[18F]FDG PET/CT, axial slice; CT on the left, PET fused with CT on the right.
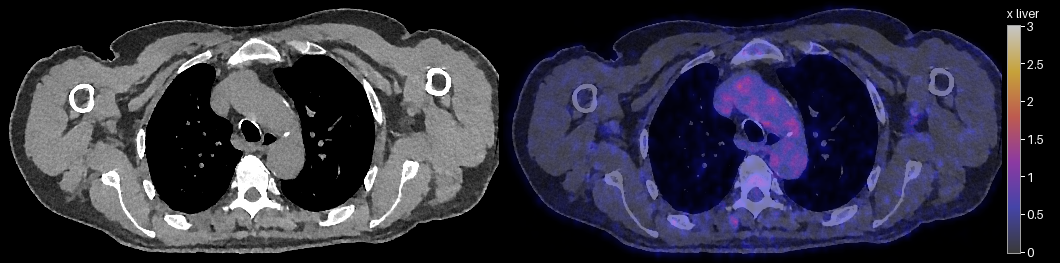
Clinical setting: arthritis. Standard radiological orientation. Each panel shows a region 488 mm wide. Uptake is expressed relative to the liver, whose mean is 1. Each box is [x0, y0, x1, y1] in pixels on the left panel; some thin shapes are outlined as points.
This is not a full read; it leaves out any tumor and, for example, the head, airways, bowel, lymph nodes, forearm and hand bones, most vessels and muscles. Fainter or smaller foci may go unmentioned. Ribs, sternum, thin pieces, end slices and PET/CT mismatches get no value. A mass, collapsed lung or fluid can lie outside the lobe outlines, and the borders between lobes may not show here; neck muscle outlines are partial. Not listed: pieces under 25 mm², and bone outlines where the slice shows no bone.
Chest.
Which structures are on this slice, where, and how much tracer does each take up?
[{"structure": "left lower lobe", "location": "[282, 175, 348, 211]", "uptake": "mean uptake 0.1 times the liver's"}, {"structure": "left upper lobe", "location": "[274, 53, 374, 197]", "uptake": "mean uptake 0.2 times the liver's"}, {"structure": "right upper lobe", "location": "[145, 63, 241, 214]", "uptake": "mean uptake 0.2 times the liver's"}, {"structure": "aorta", "location": "[232, 81, 305, 178]", "uptake": "mean uptake 0.8 times the liver's"}, {"structure": "left deep back muscles", "location": "[258, 210, 292, 230]", "uptake": "mean uptake 0.3 times the liver's"}, {"structure": "right deep back muscles", "location": "[216, 210, 249, 230]", "uptake": "mean uptake 0.5 times the liver's"}, {"structure": "left humerus", "location": "[426, 67, 451, 95]", "uptake": "mean uptake 0.2 times the liver's"}, {"structure": "right humerus", "location": "[70, 83, 93, 112]", "uptake": "mean uptake 0.3 times the liver's"}, {"structure": "left scapula", "location": "outline 406,161 417,163 416,174 402,186 399,201 384,220 371,226 374,219 382,218 394,206 400,192 401,175"}, {"structure": "right scapula", "location": "outline 111,170 118,175 122,205 142,229 152,230 153,235 145,234 137,228 123,211 116,189 103,183 103,173"}, {"structure": "sternum", "location": "[233, 37, 279, 63]"}, {"structure": "vertebrae (parts of two levels)", "location": "[245, 156, 263, 166] and [230, 162, 281, 217]", "uptake": "mean uptake 0.7 times the liver's"}, {"structure": "right ribs", "location": "[178, 51, 209, 72] and [138, 128, 144, 156] and [144, 181, 153, 198] and [164, 214, 189, 229]"}, {"structure": "left ribs", "location": "[302, 42, 324, 53] and [364, 79, 381, 121] and [364, 167, 377, 190] and [269, 179, 276, 191] and [319, 205, 354, 224]"}]